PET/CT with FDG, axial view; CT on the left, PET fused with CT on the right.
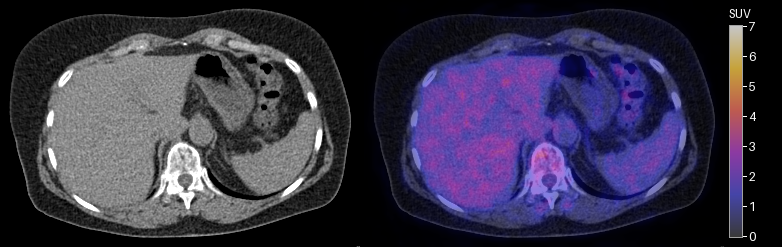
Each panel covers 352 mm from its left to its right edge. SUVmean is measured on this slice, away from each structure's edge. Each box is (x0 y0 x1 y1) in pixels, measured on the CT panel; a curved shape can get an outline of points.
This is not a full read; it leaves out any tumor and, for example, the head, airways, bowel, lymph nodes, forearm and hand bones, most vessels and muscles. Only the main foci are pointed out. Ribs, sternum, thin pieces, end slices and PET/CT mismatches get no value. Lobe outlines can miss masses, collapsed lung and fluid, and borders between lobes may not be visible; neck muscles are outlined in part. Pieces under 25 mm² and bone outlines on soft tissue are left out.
The slice passes through the abdomen.
The liver is at (53 54 198 207), SUVmean about 2.1. Left lower lobe at (211 177 229 193). Spleen (231 111 313 194): SUVmean about 1.7. Stomach, (191 51 253 130), SUVmean about 1.1. Aorta (188 120 213 145): SUVmean about 1.5. Inferior vena cava: (151 129 167 139). Left deep back muscles (193 195 247 221): SUVmean about 1.1. The right deep back muscles are at (130 197 183 224), SUVmean about 1.1. The vertebrae (parts of two levels) are at (162 143 213 201) and (181 192 193 208), SUVmean about 2.5. The right ribs are at (59 71 72 85) and (47 111 52 124) and (48 148 55 168) and (156 177 166 195) and (73 194 96 210). Left ribs at (285 58 298 71) and (308 92 315 105) and (316 128 321 148) and (202 170 221 193) and (284 179 303 194).